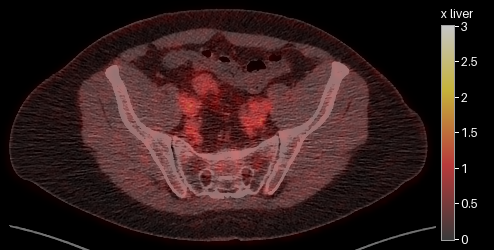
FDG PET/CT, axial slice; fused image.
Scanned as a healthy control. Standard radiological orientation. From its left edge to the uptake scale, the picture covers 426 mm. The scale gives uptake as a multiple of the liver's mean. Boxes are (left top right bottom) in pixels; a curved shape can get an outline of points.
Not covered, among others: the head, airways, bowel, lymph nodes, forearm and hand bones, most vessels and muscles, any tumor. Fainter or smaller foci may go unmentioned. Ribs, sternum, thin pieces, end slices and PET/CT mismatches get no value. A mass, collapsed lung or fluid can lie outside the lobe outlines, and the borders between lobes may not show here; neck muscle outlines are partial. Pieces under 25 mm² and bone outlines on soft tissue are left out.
Pelvic level.
[{"structure": "right iliac artery", "location": "(181 95 186 102)"}, {"structure": "left iliac vein", "location": "(248 103 266 123)", "uptake": "about 0.9 x liver"}, {"structure": "right iliac vein", "location": "(184 100 198 116)"}, {"structure": "left paraspinal muscles", "location": "(242 198 255 206)"}, {"structure": "right paraspinal muscles", "location": "(195 195 221 208)"}, {"structure": "left gluteus maximus", "location": "outline 339,158 346,160 343,168 320,188 287,206 273,203 291,181", "uptake": "about 0.4 x liver"}, {"structure": "right gluteus maximus", "location": "outline 99,158 115,161 152,181 180,201 184,209 159,208 139,199 105,173", "uptake": "about 0.3 x liver"}, {"structure": "left gluteus medius", "location": "outline 355,83 360,83 366,92 363,137 354,145 291,173 299,153 344,114", "uptake": "about 0.3 x liver"}, {"structure": "right gluteus medius", "location": "outline 85,84 97,87 107,125 125,143 146,153 157,166 157,173 148,174 120,160 99,156 88,145 82,132 81,92", "uptake": "about 0.3 x liver"}, {"structure": "left gluteus minimus", "location": "outline 345,77 351,78 351,91 343,112 335,122 313,136 330,116 339,86", "uptake": "about 0.3 x liver"}, {"structure": "right gluteus minimus", "location": "outline 99,78 104,78 109,84 118,116 138,145 121,136 105,117 98,91", "uptake": "about 0.3 x liver"}, {"structure": "left iliopsoas muscle", "location": "(265 61 332 126)", "uptake": "about 0.3 x liver"}, {"structure": "right iliopsoas muscle", "location": "(122 67 180 129)", "uptake": "about 0.3 x liver"}, {"structure": "left iliac bone", "location": "outline 333,61 343,64 349,71 338,86 329,116 304,138 274,193 265,193 265,183 281,146 279,132 298,126 315,111 322,93 332,82", "uptake": "about 0.4 x liver"}, {"structure": "right iliac bone", "location": "outline 114,64 118,67 133,112 151,129 170,138 170,151 186,187 184,197 179,197 170,188 150,150 122,122 113,86 105,76 105,70", "uptake": "about 0.4 x liver"}, {"structure": "sacrum", "location": "(173 137 278 197)", "uptake": "about 0.5 x liver"}]